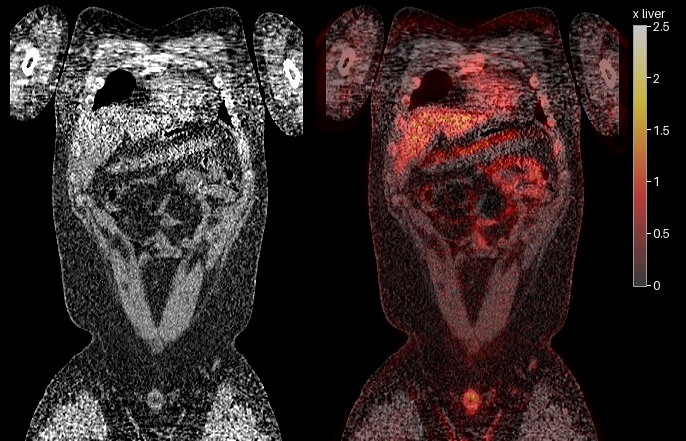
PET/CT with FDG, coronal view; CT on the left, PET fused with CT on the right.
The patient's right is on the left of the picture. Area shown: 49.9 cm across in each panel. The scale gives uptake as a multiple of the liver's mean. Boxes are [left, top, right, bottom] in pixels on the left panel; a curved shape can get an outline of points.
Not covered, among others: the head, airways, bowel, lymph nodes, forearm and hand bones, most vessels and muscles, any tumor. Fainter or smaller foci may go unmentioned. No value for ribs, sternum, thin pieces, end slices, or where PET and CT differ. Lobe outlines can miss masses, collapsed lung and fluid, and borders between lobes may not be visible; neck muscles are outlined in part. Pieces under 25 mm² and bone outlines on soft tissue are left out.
The plane lies in the front part of the trunk.
Anatomy and uptake:
- Gallbladder: [100, 161, 104, 166]
- Liver: outline 112,105 130,108 142,116 150,116 151,114 165,116 174,122 172,125 161,128 160,131 154,131 153,134 138,138 137,141 132,141 127,133 124,132 120,138 120,144 106,160 102,160 95,168 89,184 83,191 77,181 77,158 80,153 79,136 81,129 89,124 96,111; here 0.8 times the whole liver's mean
- Right middle lobe: [93, 70, 134, 110]; mean uptake 0.2 times the liver's
- Left upper lobe: [218, 104, 231, 125]
- Stomach: [158, 127, 188, 141]; mean uptake 0.1 times the liver's
- Myocardium: [196, 86, 203, 100]
- Right ventricle: [153, 75, 196, 115]; mean uptake 0.7 times the liver's
- Left humerus: [283, 59, 299, 88]; mean uptake 0.3 times the liver's
- Right humerus: [22, 48, 38, 75]; mean uptake 0.3 times the liver's
- Sternum: [143, 53, 168, 72]
- Right ribs: [85, 97, 89, 102] and [80, 116, 85, 125] and [72, 144, 79, 153]
- Left ribs: [214, 76, 221, 85] and [224, 95, 231, 104] and [232, 116, 237, 124] and [239, 139, 245, 150]